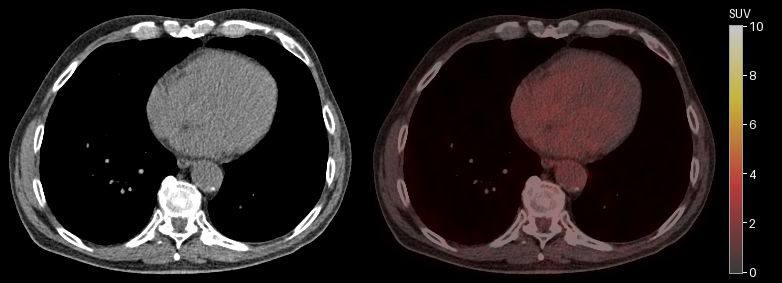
FDG PET/CT, axial view; left: CT; right: fused PET/CT.
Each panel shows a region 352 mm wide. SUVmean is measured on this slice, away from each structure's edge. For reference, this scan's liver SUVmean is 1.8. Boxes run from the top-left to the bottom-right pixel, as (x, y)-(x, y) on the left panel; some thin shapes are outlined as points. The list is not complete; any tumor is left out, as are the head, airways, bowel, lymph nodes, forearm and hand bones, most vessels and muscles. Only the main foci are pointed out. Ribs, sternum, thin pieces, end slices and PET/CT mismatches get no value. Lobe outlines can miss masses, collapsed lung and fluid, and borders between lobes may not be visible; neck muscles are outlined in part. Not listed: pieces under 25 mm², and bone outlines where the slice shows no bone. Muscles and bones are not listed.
The slice passes through the chest.
Left lower lobe (209, 110)-(327, 240): SUVmean 0.3, well below the liver. Right lower lobe, (40, 107)-(176, 243), SUVmean 0.4, well below the liver. Right middle lobe, (48, 38)-(200, 118), SUVmean 0.2, well below the liver. Left upper lobe outline (246, 36) (270, 39) (299, 59) (313, 78) (321, 108) (297, 112) (272, 126) (280, 103) (280, 83) (275, 73) (242, 49) (208, 45) (215, 38): SUVmean 0.2, well below the liver. Myocardium outline (255, 64) (268, 67) (276, 76) (279, 103) (268, 131) (251, 148) (235, 152) (231, 147) (242, 141) (265, 115) (269, 103) (268, 83) (261, 75) (255, 75) (231, 102) (212, 102) (209, 99): SUVmean 0.8, below the liver. Left atrium (174, 124)-(231, 154): SUVmean 1.4, below the liver. The right atrium is at (143, 73)-(188, 138), SUVmean 1.3, below the liver. Left ventricle, (201, 76)-(268, 145), SUVmean 1.2, below the liver. Right ventricle, (180, 52)-(254, 102), SUVmean 1.2, below the liver. The aorta is at (191, 161)-(224, 192), SUVmean 1.2, below the liver.